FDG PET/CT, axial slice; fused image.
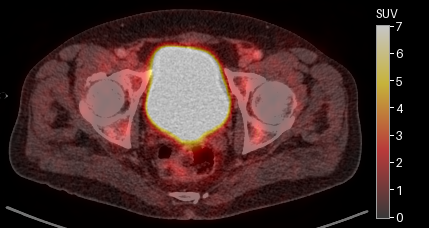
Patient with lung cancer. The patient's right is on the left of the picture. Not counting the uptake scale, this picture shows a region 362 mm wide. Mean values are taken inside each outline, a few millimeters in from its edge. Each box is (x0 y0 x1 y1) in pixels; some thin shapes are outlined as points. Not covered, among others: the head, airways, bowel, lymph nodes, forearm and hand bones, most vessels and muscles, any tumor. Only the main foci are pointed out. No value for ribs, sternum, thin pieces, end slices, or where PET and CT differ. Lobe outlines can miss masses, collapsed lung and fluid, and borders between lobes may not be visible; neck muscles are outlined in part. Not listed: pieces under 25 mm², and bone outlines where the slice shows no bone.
Pelvis.
Urinary bladder, (146 46 227 134), peak above SUV 7, the top of the scale. The left external iliac or femoral artery is at (253 50 262 58). The right external iliac or femoral artery is at (116 49 126 57). The left external iliac or femoral vein is at (239 55 252 66). Right external iliac or femoral vein: (127 53 138 65). Left gluteus maximus, outline 336,140 341,143 341,151 329,171 263,183 232,199 219,200 214,195 231,176 257,161, SUVmean 0.7. The right gluteus maximus is at outline 36,138 54,146 84,150 121,164 155,190 158,200 147,202 87,175 54,171 39,165 31,157 31,144, SUVmean 0.6. Left gluteus medius at (310 129 330 142). Right gluteus medius (30 83 65 140): SUVmean 0.8. Left gluteus minimus: outline 314,89 318,92 318,103 315,111 301,128 297,128. Right gluteus minimus, outline 62,87 81,117 89,124 87,131 80,129 66,117 57,100, SUVmean 0.7. Left iliopsoas, (254 52 298 77), SUVmean 1.1. Right iliopsoas (77 46 118 71): SUVmean 1.2. Left ilium, acetabulum and superior pubic ramus outline 225,69 262,76 262,85 253,98 256,111 265,118 292,118 292,125 272,142 243,154 245,129 242,112: SUVmean 1.5. The right ilium and acetabulum are at (85 69 152 148), SUVmean 1.4. Sacrum: (170 192 199 202). Left femur (251 80 296 123): SUVmean 0.6. Right femur (87 81 124 115): SUVmean 0.6.